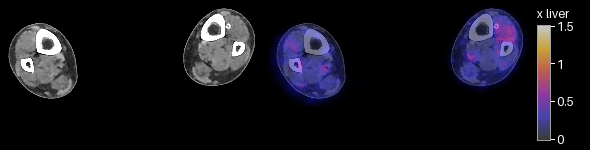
PET/CT with FDG, axial view; left: CT; right: fused PET/CT.
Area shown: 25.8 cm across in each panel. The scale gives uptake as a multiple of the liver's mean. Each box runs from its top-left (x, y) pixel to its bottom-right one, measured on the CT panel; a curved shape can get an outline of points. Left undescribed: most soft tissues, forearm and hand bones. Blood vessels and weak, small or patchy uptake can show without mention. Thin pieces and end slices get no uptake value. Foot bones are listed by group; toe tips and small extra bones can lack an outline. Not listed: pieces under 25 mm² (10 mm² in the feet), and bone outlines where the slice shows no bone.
The slice passes through the lower legs.
[{"structure": "left fibula", "location": "(232, 41) to (245, 55)"}, {"structure": "right fibula", "location": "(20, 58) to (33, 72)"}, {"structure": "left tibia", "location": "(200, 13) to (226, 41)", "uptake": "about 0.1 x liver"}, {"structure": "right tibia", "location": "(35, 28) to (60, 55)", "uptake": "about 0.1 x liver"}]